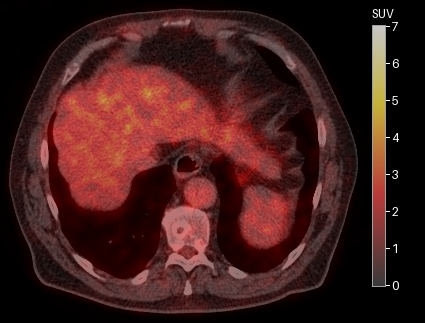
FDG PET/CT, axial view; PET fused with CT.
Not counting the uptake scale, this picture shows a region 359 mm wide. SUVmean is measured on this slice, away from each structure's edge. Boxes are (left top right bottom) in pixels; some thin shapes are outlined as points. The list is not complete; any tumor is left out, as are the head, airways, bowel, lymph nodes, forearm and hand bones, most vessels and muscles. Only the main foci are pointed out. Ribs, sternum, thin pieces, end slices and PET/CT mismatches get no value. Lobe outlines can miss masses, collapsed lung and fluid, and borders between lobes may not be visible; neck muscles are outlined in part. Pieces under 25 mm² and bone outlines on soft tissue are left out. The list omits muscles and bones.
Lower chest and upper abdomen.
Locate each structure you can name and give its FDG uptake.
| Structure | Location | Uptake |
|---|---|---|
| liver | (52 64 271 210) | SUVmean about 2.5 |
| left lower lobe | outline 303,110 310,111 313,116 318,136 318,175 307,229 299,243 275,266 265,270 242,269 235,266 220,247 217,227 222,204 212,164 221,161 230,168 233,176 239,197 233,224 239,238 254,250 267,251 278,247 294,232 302,191 308,183 305,170 308,154 300,146 299,131 295,127 285,127 | SUVmean about 0.6, well below the liver |
| right lower lobe | outline 49,124 57,175 64,182 68,200 86,213 116,213 125,206 140,174 154,168 170,167 174,189 159,219 156,247 144,266 133,275 115,277 95,266 72,246 63,232 49,178 | SUVmean about 0.6, well below the liver |
| left upper lobe | outline 260,48 265,48 278,56 291,75 295,77 296,83 283,78 272,67 | - |
| spleen | (240 187 285 246) | SUVmean about 1.9, below the liver |
| aorta | (183 176 216 207) | SUVmean about 2.1, below the liver |
| inferior vena cava | (131 150 156 170) | SUVmean about 1.9, below the liver |